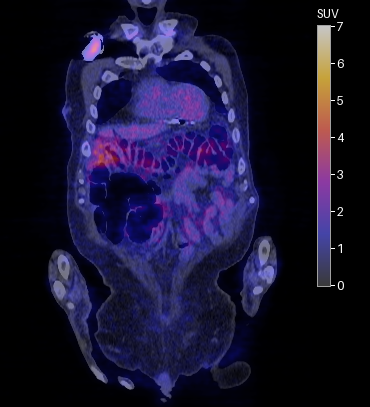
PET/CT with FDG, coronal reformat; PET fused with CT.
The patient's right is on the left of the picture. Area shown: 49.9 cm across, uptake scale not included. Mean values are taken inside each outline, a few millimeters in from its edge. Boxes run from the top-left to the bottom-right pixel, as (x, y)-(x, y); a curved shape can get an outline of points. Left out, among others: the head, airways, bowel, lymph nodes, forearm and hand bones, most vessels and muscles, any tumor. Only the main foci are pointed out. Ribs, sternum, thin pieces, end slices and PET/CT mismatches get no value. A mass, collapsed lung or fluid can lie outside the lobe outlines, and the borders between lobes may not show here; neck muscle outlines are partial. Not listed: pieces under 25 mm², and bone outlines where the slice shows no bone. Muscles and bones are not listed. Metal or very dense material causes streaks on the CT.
The plane lies in the front part of the trunk.
Gallbladder, (88, 141)-(102, 164), mean SUV 3.0. Liver, (98, 126)-(166, 140), mean SUV 2.1. Middle lobe of the right lung (97, 88)-(128, 123): mean SUV 0.6. The upper lobe of the left lung is at outline (180, 60) (187, 60) (192, 64) (196, 64) (212, 79) (225, 112) (216, 110) (216, 103) (199, 85) (181, 82) (180, 80) (168, 80) (157, 72) (158, 68) (166, 68) (171, 62) (179, 62), mean SUV 0.6. The upper lobe of the right lung is at (106, 81)-(129, 87). The stomach with its contents is at (149, 143)-(158, 147). The heart muscle is at (171, 83)-(208, 121), mean SUV 1.7. Left ventricle, (180, 90)-(203, 117), mean SUV 2.2. Right ventricle (134, 77)-(182, 123): mean SUV 1.6.
A focus of increased uptake lies in the chest, right of the midline, at (90, 41)-(97, 52); SUV up to 3.9 here.
There is also increased uptake at (100, 156)-(101, 162) (SUV up to 4.2 here).